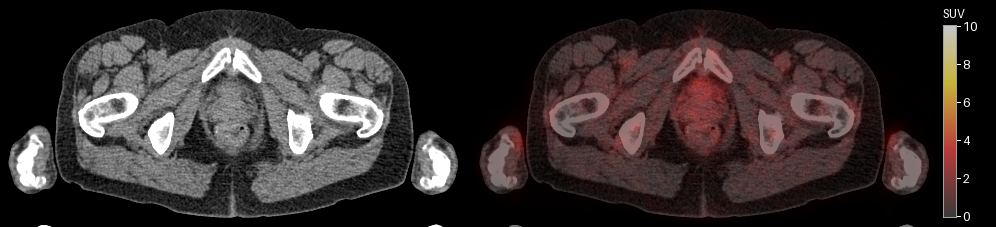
18F-FDG PET/CT, transverse slice; CT on the left, PET fused with CT on the right.
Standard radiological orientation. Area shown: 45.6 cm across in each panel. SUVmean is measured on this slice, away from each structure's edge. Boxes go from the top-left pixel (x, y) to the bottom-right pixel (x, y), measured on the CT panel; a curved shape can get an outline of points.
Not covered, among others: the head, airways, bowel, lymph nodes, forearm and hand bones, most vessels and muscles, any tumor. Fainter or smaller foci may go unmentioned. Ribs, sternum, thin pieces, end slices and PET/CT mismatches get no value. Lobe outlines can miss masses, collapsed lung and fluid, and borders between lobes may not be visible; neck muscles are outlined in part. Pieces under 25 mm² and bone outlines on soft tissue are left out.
The slice passes through the pelvis.
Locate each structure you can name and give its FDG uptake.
The left gluteus maximus is at (255, 140) to (379, 201), SUVmean about 0.6. The right gluteus maximus is at (78, 140) to (208, 195), SUVmean about 0.5. Left iliopsoas (323, 67) to (348, 87): SUVmean about 0.7. Right iliopsoas (117, 65) to (142, 86): SUVmean about 1.0. Left ischium (287, 110) to (313, 153): SUVmean about 1.0. Left pubic bone (234, 48) to (260, 83): SUVmean about 1.4. Right ischium (147, 113) to (173, 153): SUVmean about 1.2. Right pubic bone (201, 47) to (229, 83): SUVmean about 1.1. Left femur, (319, 91) to (383, 137), SUVmean about 0.7. The right femur is at (78, 92) to (137, 136), SUVmean about 0.6.